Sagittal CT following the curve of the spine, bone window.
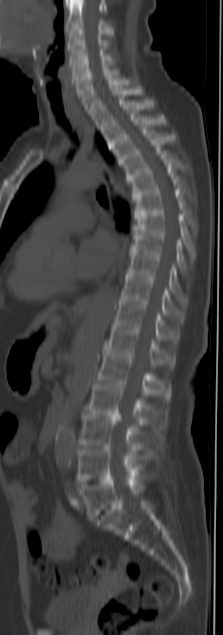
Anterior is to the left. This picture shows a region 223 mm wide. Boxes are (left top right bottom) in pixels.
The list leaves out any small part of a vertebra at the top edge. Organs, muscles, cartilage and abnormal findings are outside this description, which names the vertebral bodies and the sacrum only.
Vertebral levels from the top down:
- C2: (66 0 84 34) (cut by the top edge)
- C3: (68 34 85 46)
- C4: (69 49 87 64)
- C5: (72 65 88 79)
- C6: (76 80 92 94)
- C7: (82 94 99 110)
- T1: (94 109 110 125)
- T2: (104 125 122 141)
- T3: (113 140 135 159)
- T4: (123 155 145 176)
- T5: (133 173 155 194)
- T6: (136 195 162 214)
- T7: (137 215 164 234)
- T8: (135 235 161 254)
- T9: (129 255 157 276)
- T10: (122 279 152 299)
- T11: (116 305 145 326)
- T12: (106 330 136 355)
- L1: (100 355 129 384)
- L2: (90 385 121 414)
- L3: (81 415 113 444)
- L4: (79 450 109 479)
- L5: (83 483 115 515)
- Sacrum and coccyx: (97 500 190 604)